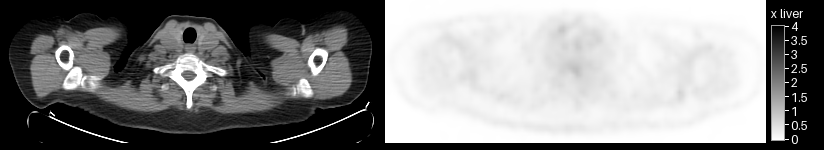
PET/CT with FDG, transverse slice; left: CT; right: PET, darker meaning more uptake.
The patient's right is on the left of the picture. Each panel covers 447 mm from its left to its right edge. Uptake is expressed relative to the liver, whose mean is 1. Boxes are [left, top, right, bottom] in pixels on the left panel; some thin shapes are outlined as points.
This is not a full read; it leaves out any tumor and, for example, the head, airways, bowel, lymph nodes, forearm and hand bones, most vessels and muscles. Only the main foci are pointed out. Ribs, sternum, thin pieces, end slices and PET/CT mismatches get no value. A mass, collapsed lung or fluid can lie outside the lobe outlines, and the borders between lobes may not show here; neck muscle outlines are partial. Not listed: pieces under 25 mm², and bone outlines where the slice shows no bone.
Level of the thoracic inlet.
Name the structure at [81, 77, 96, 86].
Right clavicle.
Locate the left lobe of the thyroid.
At [197, 28, 203, 45].
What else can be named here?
Left rib: [210, 67, 226, 75]
Right humerus: [56, 45, 73, 70]; about 0.3 x liver
Right paraspinal muscles: [161, 84, 183, 104]; about 0.4 x liver
Left scapula: [299, 80, 310, 94]
Right lobe of the thyroid: [175, 29, 182, 45]
Vertebrae (parts of three levels): [177, 54, 198, 62] and outline 194,64 199,64 210,75 192,91 191,104 188,107 185,90 172,78 162,76 161,72 172,71 178,65 and [162, 85, 167, 88]
Left humerus: [309, 49, 327, 74]; about 0.3 x liver
Left paraspinal muscles: [194, 86, 213, 105]; about 0.4 x liver
Right rib: [154, 65, 173, 72]
Right scapula: [64, 68, 81, 87]